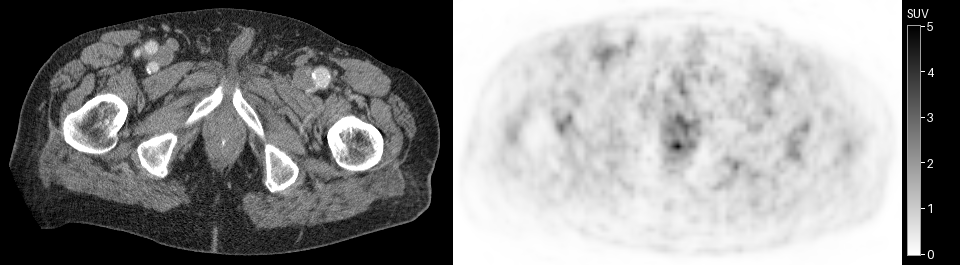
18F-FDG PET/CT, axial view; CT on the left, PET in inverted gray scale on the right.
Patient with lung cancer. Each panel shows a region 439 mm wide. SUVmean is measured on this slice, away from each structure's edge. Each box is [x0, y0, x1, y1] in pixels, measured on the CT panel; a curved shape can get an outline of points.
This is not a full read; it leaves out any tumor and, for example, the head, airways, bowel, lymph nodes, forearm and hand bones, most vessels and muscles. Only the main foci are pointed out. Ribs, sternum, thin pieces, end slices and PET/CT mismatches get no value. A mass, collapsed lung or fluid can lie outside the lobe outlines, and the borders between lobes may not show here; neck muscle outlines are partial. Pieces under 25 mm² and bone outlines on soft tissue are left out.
The slice passes through the pelvis.
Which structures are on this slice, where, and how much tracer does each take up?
Anatomy and uptake:
- Left gluteus maximus: [246, 176, 398, 227]; SUVmean about 0.7
- Right gluteus maximus: [48, 154, 185, 209]; SUVmean about 0.7
- Left iliopsoas: [325, 96, 348, 121]; SUVmean about 0.8
- Right iliopsoas: [109, 69, 136, 96]; SUVmean about 0.9
- Left ischium and pubic bone: outline 235,88 241,91 242,98 256,114 265,141 297,166 296,178 285,189 271,192 266,185 263,145 235,108 232,101; SUVmean about 1.2
- Right ischium: [137, 133, 176, 176]; SUVmean about 1.0
- Right pubic bone: outline 218,86 222,89 221,101 207,115 186,124 195,106 211,96; SUVmean about 1.2
- Left femur: [327, 116, 383, 170]; SUVmean about 1.1
- Right femur: [63, 94, 127, 153]; SUVmean about 0.8